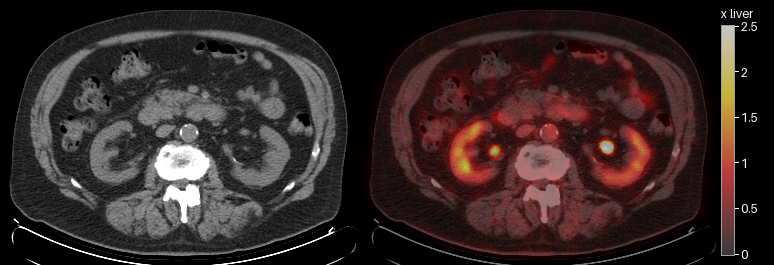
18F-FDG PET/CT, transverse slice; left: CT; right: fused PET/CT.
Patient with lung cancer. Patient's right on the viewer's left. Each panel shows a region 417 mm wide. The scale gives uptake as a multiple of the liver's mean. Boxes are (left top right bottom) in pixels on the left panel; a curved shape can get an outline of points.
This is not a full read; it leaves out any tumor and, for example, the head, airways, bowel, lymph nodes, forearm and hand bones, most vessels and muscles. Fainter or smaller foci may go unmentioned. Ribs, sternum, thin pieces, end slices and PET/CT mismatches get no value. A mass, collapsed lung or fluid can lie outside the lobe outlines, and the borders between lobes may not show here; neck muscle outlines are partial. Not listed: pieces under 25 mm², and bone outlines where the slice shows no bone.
Abdomen.
Structures:
- Left kidney: (233 125 289 186); about 1.1 x liver
- Right kidney: (89 121 138 182); about 1.3 x liver
- Pancreas: (156 89 187 113); about 0.3 x liver
- Aorta: (180 124 197 141); about 0.7 x liver
- IVC: (156 124 173 137)
- Left paraspinal muscles: (190 196 252 236); about 0.3 x liver
- Right paraspinal muscles: (109 199 177 234); about 0.3 x liver
- Left psoas muscle: (209 164 219 185)
- Right psoas muscle: (145 165 155 187)
- Vertebrae (parts of two levels): (157 147 207 179) and (163 186 172 200) and (171 187 195 222) and (194 188 198 203)
- Right rib: (72 180 78 186)
- Left ribs: (312 146 319 156) and (284 183 293 191)
Increased uptake in or close to the left kidney lies at (241 141 252 152); peak above the display maximum of 2.5 x liver. Increased uptake in or close to the right kidney lies at (132 148 137 153); peak above the display maximum of 2.5 x liver.